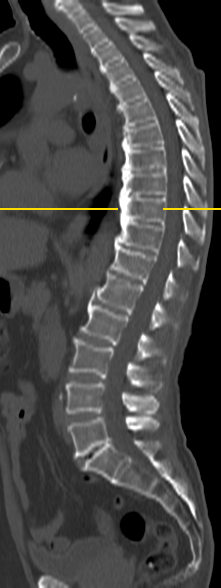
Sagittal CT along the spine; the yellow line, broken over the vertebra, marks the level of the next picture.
The slice is at T10.
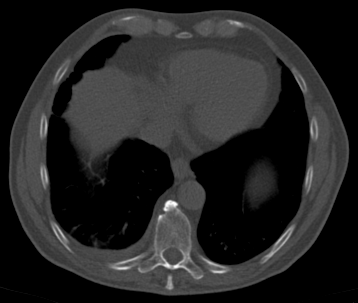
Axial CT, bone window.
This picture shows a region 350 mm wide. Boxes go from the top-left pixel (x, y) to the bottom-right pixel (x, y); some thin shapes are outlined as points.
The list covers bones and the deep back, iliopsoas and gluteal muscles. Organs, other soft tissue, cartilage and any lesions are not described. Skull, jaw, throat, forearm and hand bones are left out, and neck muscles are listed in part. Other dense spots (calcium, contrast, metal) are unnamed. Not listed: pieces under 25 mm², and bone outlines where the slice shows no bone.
| Structure | Location |
|---|---|
| part of T9 | (165, 275) to (172, 289) |
| T10 vertebra | (138, 201) to (203, 279) |
| left 6th rib | (292, 69) to (306, 92) |
| left 7th rib | (311, 118) to (317, 140) |
| left 8th rib | (304, 166) to (311, 194) |
| left 9th rib | (260, 226) to (293, 263) |
| left 10th rib | (200, 258) to (229, 272) |
| right 6th rib | (53, 61) to (68, 85) |
| right 7th rib | (40, 115) to (46, 138) |
| right 8th rib | (41, 166) to (48, 189) |
| right 9th rib | (52, 223) to (72, 252) |
| right 10th rib | (110, 249) to (152, 269) |
| left deep back muscles | (175, 272) to (225, 288) |
| right deep back muscles | (120, 270) to (163, 285) |